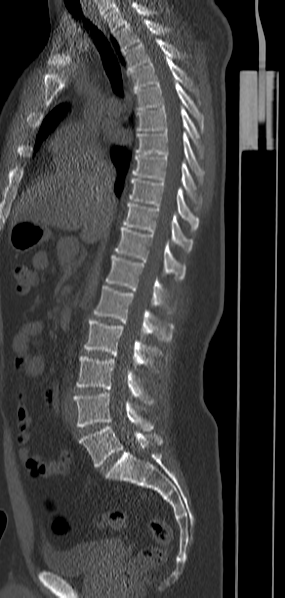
CT, side view through the middle of the spine, bone window.
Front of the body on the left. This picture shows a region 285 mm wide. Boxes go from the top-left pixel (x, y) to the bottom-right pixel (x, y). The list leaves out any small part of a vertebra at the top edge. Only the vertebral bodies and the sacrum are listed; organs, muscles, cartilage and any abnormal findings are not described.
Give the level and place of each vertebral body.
C7 at (98, 0) to (111, 10) (only partly shown). T1 at (106, 12) to (123, 27). The T2 vertebra is at (116, 27) to (136, 47). The T3 vertebra is at (126, 47) to (148, 67). T4 at (134, 66) to (156, 86). T5 at (137, 87) to (162, 107). T6 at (140, 110) to (166, 130). T7: (140, 134) to (167, 154). The T8 vertebra is at (136, 157) to (166, 179). T9 at (132, 181) to (162, 203). T10: (126, 204) to (157, 230). T11: (118, 230) to (151, 257). T12 at (107, 258) to (142, 287). The L1 vertebra is at (97, 288) to (131, 319). L2: (87, 322) to (121, 352). The L3 vertebra is at (79, 358) to (113, 388). The L4 vertebra is at (77, 394) to (110, 426). The L5 vertebra is at (82, 427) to (120, 463). Sacrum and coccyx at (104, 450) to (192, 585).